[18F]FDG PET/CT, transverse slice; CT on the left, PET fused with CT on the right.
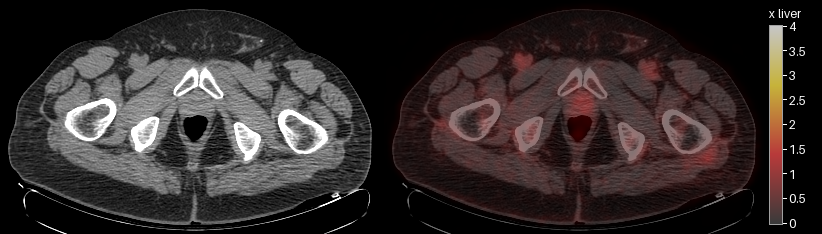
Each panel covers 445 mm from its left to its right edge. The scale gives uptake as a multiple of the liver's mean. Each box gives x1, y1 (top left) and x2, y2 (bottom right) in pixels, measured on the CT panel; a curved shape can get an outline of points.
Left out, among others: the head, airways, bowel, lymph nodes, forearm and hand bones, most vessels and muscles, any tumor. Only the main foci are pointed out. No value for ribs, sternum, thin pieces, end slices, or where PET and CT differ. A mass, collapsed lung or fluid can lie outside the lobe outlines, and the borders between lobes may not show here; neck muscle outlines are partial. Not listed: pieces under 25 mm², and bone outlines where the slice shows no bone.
Pelvic level.
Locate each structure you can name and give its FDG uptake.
Anatomy and uptake:
Left gluteus maximus: x1=208 y1=155 x2=336 y2=194; mean uptake 0.3 times the liver's
Right gluteus maximus: x1=53 y1=135 x2=177 y2=193; mean uptake 0.2 times the liver's
Left iliopsoas: x1=280 y1=87 x2=297 y2=106; mean uptake 0.2 times the liver's
Right iliopsoas: x1=99 y1=74 x2=119 y2=96; mean uptake 0.2 times the liver's
Left ischium: x1=234 y1=122 x2=260 y2=160; mean uptake 0.4 times the liver's
Left pubic bone: x1=199 y1=68 x2=222 y2=99; mean uptake 0.4 times the liver's
Right ischium: x1=131 y1=117 x2=158 y2=151; mean uptake 0.4 times the liver's
Right pubic bone: x1=174 y1=68 x2=197 y2=96; mean uptake 0.4 times the liver's
Left femur: x1=278 y1=109 x2=327 y2=153; mean uptake 0.3 times the liver's
Right femur: x1=65 y1=98 x2=116 y2=140; mean uptake 0.3 times the liver's